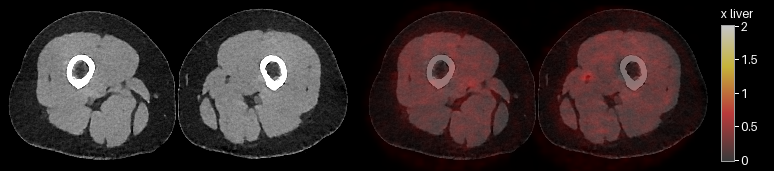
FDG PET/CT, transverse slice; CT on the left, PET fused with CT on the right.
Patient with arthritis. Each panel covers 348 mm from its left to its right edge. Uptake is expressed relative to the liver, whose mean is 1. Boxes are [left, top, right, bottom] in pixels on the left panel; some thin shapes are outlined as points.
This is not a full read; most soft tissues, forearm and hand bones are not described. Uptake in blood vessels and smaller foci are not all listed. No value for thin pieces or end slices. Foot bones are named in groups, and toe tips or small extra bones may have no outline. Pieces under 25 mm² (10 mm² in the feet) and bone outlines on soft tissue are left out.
Thighs.
| Structure | Location | Uptake |
|---|---|---|
| left femur | [261, 54, 287, 89] | mean uptake 0.2 times the liver's |
| right femur | [66, 54, 94, 88] | mean uptake 0.1 times the liver's |